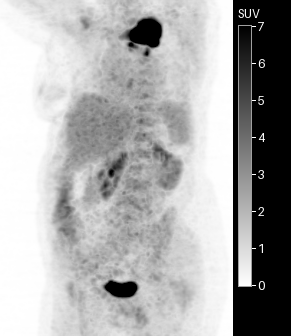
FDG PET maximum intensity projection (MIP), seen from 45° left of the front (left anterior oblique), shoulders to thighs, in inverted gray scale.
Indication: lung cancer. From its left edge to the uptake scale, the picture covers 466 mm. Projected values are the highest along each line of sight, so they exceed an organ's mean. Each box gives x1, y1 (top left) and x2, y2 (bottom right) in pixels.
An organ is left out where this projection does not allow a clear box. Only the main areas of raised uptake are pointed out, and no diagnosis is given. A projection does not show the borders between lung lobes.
From top to bottom:
Liver: x1=60 y1=93 x2=138 y2=176; projected value about SUV 2.9
Spleen: x1=148 y1=101 x2=191 y2=156; projected value about SUV 2.4
Left kidney: x1=145 y1=134 x2=184 y2=192; peak SUV 5.1 in this picture
Right kidney: x1=74 y1=151 x2=130 y2=201; peak above SUV 7, the top of the scale
Urinary bladder: x1=98 y1=278 x2=139 y2=299; peak above SUV 7, the top of the scale
An area of increased uptake lies in the chest, left of the midline, covering x1=118 y1=16 x2=162 y2=57; peak above SUV 7, the top of the scale. A focus of increased uptake lies in the right arm or shoulder, at x1=81 y1=19 x2=90 y2=29; peak SUV 3.7 in this picture.
Further increased uptake at x1=61 y1=205 x2=71 y2=218 and x1=58 y1=193 x2=67 y2=207 (brightest of these: peak SUV 4.8 in this picture) lies outside the named organs, though on this projection it may overlap them.